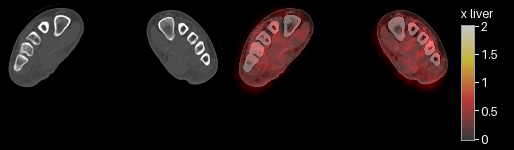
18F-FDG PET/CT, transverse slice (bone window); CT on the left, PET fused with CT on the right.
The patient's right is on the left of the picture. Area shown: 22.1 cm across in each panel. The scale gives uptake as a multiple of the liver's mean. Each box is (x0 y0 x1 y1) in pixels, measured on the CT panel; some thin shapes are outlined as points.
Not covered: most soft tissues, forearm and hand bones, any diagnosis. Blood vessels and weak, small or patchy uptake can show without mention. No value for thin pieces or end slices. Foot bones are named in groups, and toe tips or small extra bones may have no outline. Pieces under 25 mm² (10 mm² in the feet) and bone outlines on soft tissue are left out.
Ankle or foot level.
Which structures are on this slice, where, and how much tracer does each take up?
Outlined structures:
- Left metatarsal bones: outline 166,16 185,22 199,36 210,54 208,66 183,35 177,34 171,41 164,37 158,21; mean uptake 0.3 times the liver's
- Right metatarsal bones: outline 57,15 70,18 64,32 57,37 46,32 27,63 14,70 20,45 29,31; mean uptake 0.3 times the liver's